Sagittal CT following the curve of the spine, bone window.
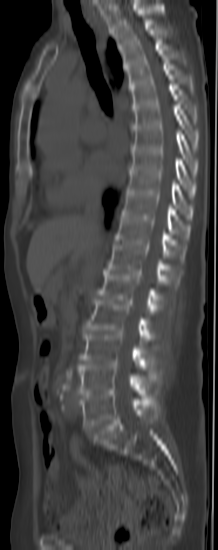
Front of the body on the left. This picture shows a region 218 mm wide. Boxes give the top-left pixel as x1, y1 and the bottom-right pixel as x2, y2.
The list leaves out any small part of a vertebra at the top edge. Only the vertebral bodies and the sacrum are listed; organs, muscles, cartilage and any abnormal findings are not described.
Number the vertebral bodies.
C7: x1=98 y1=0 x2=114 y2=10 (only partly shown). T1 at x1=105 y1=13 x2=124 y2=29. The T2 vertebra is at x1=114 y1=29 x2=134 y2=45. T3 at x1=122 y1=45 x2=142 y2=64. T4 at x1=127 y1=65 x2=151 y2=84. T5 at x1=132 y1=85 x2=157 y2=104. The T6 vertebra is at x1=135 y1=105 x2=161 y2=129. T7: x1=135 y1=130 x2=162 y2=149. T8 at x1=132 y1=150 x2=162 y2=170. T9 at x1=131 y1=175 x2=160 y2=194. T10 at x1=122 y1=195 x2=157 y2=219. T11: x1=118 y1=225 x2=150 y2=244. The T12 vertebra is at x1=109 y1=248 x2=142 y2=271. L1: x1=103 y1=275 x2=135 y2=299. L2 at x1=88 y1=300 x2=128 y2=329. L3: x1=84 y1=335 x2=121 y2=364. L4: x1=80 y1=365 x2=115 y2=394. L5: x1=82 y1=395 x2=116 y2=424. Sacrum and coccyx: x1=94 y1=420 x2=185 y2=539.